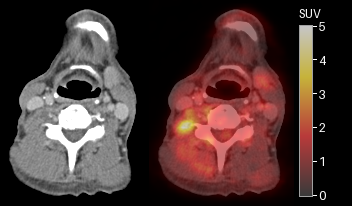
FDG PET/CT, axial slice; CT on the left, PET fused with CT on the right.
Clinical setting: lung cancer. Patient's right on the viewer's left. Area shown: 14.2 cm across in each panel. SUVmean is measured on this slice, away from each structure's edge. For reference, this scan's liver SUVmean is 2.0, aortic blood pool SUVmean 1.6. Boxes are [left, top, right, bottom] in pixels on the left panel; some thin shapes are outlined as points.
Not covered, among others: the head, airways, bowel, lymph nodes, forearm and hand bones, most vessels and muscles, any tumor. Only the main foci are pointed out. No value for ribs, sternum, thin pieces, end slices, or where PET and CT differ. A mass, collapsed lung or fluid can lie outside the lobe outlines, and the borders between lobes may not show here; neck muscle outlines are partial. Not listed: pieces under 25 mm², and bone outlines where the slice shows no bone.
Level of the middle cervical spine.
On this slice:
- Left deep back muscles (part): [80, 153, 95, 172]
- Right deep back muscles (part): [40, 150, 62, 172]; SUVmean 1.8
- Cervical vertebrae (parts of two levels): [60, 105, 90, 123] and [96, 113, 104, 120] and outline 59,116 72,124 88,121 81,128 59,125 69,142 79,141 97,125 102,127 99,137 89,138 76,150 71,171 66,145 58,138 46,135 46,124 59,125; SUVmean 1.4
Focal uptake at the level of the middle of the neck, right of the midline, next to the spine, at [28, 117, 45, 132]: peak SUV 4.8 in this picture.